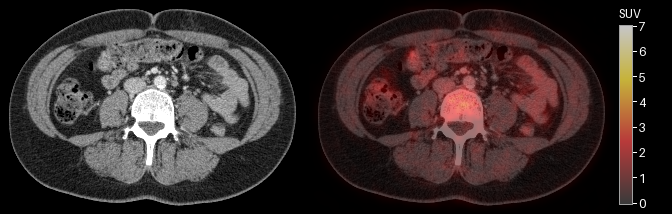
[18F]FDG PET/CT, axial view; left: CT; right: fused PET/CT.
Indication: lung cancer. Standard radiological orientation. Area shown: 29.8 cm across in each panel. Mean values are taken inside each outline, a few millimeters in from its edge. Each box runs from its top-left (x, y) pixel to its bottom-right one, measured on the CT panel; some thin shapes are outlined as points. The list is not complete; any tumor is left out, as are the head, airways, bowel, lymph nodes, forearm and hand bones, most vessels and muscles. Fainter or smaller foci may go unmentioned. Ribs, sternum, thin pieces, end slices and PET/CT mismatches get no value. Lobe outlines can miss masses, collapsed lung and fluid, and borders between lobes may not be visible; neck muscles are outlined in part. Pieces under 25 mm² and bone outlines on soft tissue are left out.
Abdomen.
The aorta is at (154, 76) to (165, 87). IVC (123, 77) to (145, 92): mean SUV 1.4. Left paraspinal muscles (156, 140) to (213, 182): mean SUV 0.6. The right paraspinal muscles are at (86, 139) to (144, 179), mean SUV 0.6. Left psoas muscle (179, 94) to (205, 130): mean SUV 0.8. The right psoas muscle is at (100, 91) to (127, 125), mean SUV 0.7. Vertebra (131, 90) to (173, 164): mean SUV 2.5.